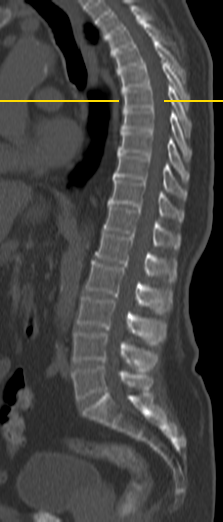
Sagittal CT along the spine; the yellow line, broken over the vertebra, marks the level of the next picture.
The line runs through the body of T7.
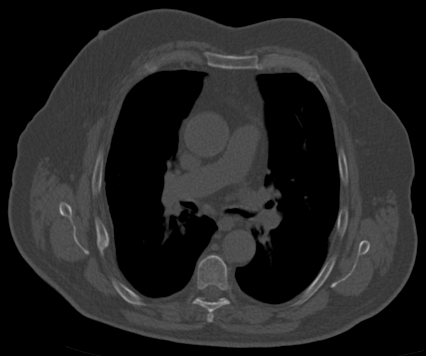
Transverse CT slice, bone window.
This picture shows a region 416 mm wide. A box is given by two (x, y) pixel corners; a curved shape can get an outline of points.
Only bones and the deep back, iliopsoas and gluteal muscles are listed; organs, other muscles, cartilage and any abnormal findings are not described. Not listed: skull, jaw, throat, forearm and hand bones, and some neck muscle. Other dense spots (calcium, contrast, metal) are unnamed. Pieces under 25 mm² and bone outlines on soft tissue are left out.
Anatomy:
Part of T6: (208, 313)-(213, 321)
T7: (197, 256)-(227, 289) and (192, 299)-(230, 310)
Left rib 4: (317, 83)-(328, 98)
Left rib 5: (338, 150)-(347, 184)
Left rib 6: (337, 208)-(347, 236)
Left rib 7: outline (332, 257) (334, 257) (333, 266) (325, 280) (307, 300) (292, 306) (300, 300)
Right rib 5: (92, 151)-(102, 193)
Right rib 6: (95, 219)-(108, 255)
Right rib 7: (112, 281)-(145, 304)
Sternum: (204, 52)-(258, 68)
Left scapula: (332, 240)-(369, 286)
Right scapula: (59, 202)-(87, 253)
Left paraspinal muscles: (217, 307)-(259, 323)
Right paraspinal muscles: (164, 307)-(205, 323)